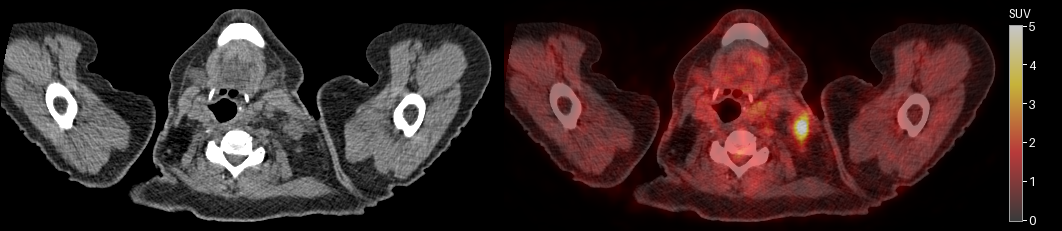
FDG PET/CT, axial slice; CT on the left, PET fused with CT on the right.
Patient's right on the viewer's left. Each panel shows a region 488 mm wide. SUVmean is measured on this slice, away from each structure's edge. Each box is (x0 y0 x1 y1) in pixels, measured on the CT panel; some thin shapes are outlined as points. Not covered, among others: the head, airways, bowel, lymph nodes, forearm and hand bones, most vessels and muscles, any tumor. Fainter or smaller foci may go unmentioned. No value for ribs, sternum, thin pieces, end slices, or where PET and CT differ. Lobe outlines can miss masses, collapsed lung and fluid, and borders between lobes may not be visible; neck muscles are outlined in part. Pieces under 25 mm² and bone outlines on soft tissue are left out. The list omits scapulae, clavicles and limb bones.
Level of the middle cervical spine.
Outlined structures:
Left deep back muscles (part): (243 168 265 188); SUVmean 1.6
Right deep back muscles (part): (201 169 217 184)
Cervical vertebrae (parts of two levels): (226 131 248 144) and (221 138 251 153) and outline 209,142 221,151 223,158 233,168 238,167 259,148 263,148 263,158 260,163 249,164 233,176 223,164 207,158; SUVmean 1.3
Focal uptake at the level of the middle of the neck, far left of the midline, at (290 114 304 141): peak above SUV 5, the top of the scale.